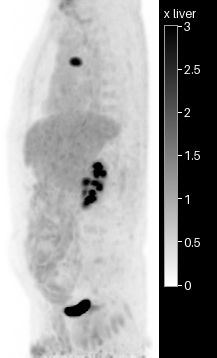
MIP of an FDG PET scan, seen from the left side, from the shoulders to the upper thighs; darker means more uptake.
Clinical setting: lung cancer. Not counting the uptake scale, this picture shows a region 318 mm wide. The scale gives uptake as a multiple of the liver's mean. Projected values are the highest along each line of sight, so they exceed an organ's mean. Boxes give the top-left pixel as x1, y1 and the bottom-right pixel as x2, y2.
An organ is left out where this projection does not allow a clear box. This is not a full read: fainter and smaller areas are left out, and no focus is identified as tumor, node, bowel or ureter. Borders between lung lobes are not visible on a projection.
| Structure | Location | Uptake |
|---|---|---|
| liver | x1=22 y1=105 x2=121 y2=198 | around 1.1 on the scale as projected |
| bladder | x1=58 y1=297 x2=94 y2=318 | peak above the display maximum of 3 x liver |
| kidney region | x1=76 y1=157 x2=109 y2=215 | peak above the display maximum of 3 x liver |
Focal uptake at the level of the chest, at x1=68 y1=58 x2=82 y2=67: peak above the display maximum of 3 x liver.